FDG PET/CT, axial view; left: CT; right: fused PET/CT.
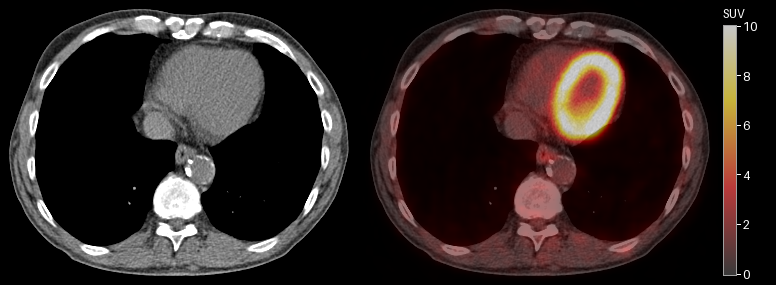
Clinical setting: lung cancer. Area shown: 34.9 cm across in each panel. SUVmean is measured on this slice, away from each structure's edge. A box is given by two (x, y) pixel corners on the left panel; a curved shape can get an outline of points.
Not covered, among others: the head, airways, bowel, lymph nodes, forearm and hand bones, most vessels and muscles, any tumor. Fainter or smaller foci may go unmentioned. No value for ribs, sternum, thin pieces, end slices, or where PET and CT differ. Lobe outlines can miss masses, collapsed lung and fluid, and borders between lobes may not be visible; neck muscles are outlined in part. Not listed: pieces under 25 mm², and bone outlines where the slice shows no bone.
Chest.
Left lower lobe (201, 117)-(322, 239): SUVmean 0.5. Right lower lobe (35, 106)-(176, 244): SUVmean 0.4. The right middle lobe is at (38, 34)-(159, 122), SUVmean 0.3. Left upper lobe (250, 43)-(325, 132): SUVmean 0.4. The myocardium is at outline (231, 51) (247, 51) (259, 60) (265, 74) (264, 93) (244, 128) (228, 138) (212, 139) (203, 135) (194, 124) (191, 105) (212, 63), SUVmean 9.0. The right atrium is at (143, 86)-(185, 127), SUVmean 1.4. Left ventricle (201, 59)-(256, 127): SUVmean 5.8. The right ventricle is at (158, 46)-(230, 107), SUVmean 2.0. Aorta, (186, 156)-(214, 184), SUVmean 1.4. Inferior vena cava: (143, 114)-(174, 139). Left deep back muscles, (180, 239)-(240, 264), SUVmean 1.2. The right deep back muscles are at (118, 239)-(170, 264), SUVmean 0.9. Sternum: (172, 23)-(194, 38). Vertebra at (154, 177)-(200, 218) and outline (160, 226) (164, 226) (174, 233) (186, 228) (194, 228) (196, 233) (183, 236) (175, 249) (174, 243) (168, 236) (158, 235) (157, 230). The right ribs are at (40, 65)-(56, 88) and (31, 111)-(37, 135) and (28, 157)-(34, 179) and (38, 200)-(54, 225) and (81, 245)-(108, 255). Left ribs: (275, 39)-(293, 58) and (308, 74)-(322, 95) and (322, 111)-(331, 132) and (322, 148)-(328, 168) and (303, 190)-(316, 215) and (248, 239)-(274, 252).